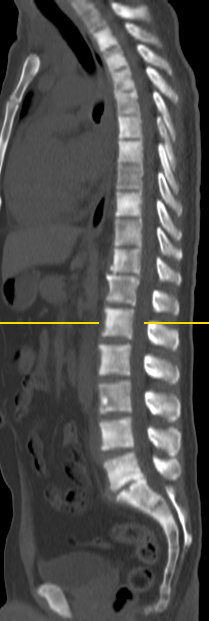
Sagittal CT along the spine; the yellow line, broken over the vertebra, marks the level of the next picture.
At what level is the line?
The line runs through the body of L1.
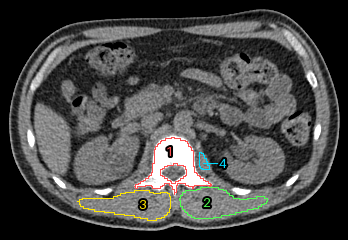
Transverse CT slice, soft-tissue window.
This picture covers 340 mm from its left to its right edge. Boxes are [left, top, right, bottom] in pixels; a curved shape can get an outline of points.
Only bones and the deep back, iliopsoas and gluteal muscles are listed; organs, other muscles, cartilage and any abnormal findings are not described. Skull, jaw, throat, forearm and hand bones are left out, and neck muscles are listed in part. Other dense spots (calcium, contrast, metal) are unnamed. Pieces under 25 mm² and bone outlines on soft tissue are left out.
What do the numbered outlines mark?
1: L1 vertebra
2: left deep back muscles
3: right deep back muscles
4: left psoas
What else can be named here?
Left 9th rib: [307, 72, 316, 86]
Left 10th rib: [314, 124, 320, 138]
Left 11th rib: [287, 175, 298, 184]
Left 12th rib: [234, 189, 250, 194]
Right 10th rib: [28, 130, 33, 144]
Right 11th rib: [53, 176, 64, 186]
Right 12th rib: [96, 189, 110, 194]
Right psoas: [139, 156, 147, 171]